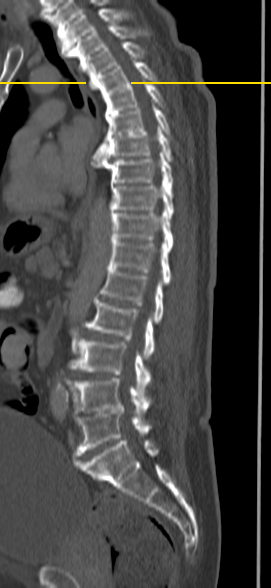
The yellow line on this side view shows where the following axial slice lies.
The line crosses the T5 vertebral body.
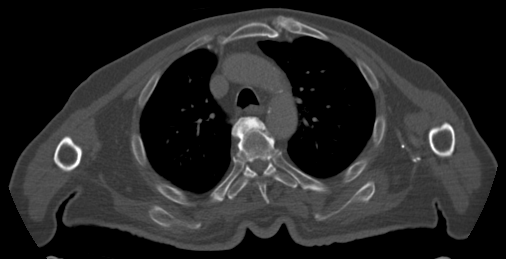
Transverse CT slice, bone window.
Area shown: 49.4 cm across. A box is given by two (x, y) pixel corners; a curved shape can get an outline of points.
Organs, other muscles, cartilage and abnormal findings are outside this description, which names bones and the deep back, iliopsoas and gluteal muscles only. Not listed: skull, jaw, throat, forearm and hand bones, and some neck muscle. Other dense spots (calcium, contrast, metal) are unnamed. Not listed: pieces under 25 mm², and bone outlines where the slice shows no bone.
[{"structure": "part of T4", "location": "(243, 117)-(257, 121)"}, {"structure": "T5 vertebra", "location": "(232, 117)-(274, 161) and (258, 182)-(268, 201)"}, {"structure": "part of T6", "location": "(228, 166)-(256, 198) and (265, 163)-(296, 187)"}, {"structure": "left 2nd rib", "location": "(298, 23)-(327, 39)"}, {"structure": "left 3rd rib", "location": "(359, 62)-(378, 90)"}, {"structure": "left 4th rib", "location": "(372, 117)-(384, 145)"}, {"structure": "left 5th rib", "location": "(345, 162)-(365, 182)"}, {"structure": "left 6th rib", "location": "outline (278, 151) (289, 165) (321, 183) (325, 190) (302, 187) (274, 162)"}, {"structure": "right 2nd rib", "location": "(185, 40)-(201, 53)"}, {"structure": "right 3rd rib", "location": "(138, 74)-(157, 107)"}, {"structure": "right 4th rib", "location": "(132, 136)-(145, 165)"}, {"structure": "right 5th rib", "location": "(157, 185)-(191, 205)"}, {"structure": "right 6th rib", "location": "outline (234, 157) (242, 162) (242, 169) (222, 199) (215, 199) (211, 194) (233, 170)"}, {"structure": "sternum", "location": "(220, 23)-(279, 44)"}, {"structure": "left humerus", "location": "(428, 122)-(455, 156)"}, {"structure": "right humerus", "location": "(54, 135)-(82, 171)"}, {"structure": "left scapula", "location": "outline (368, 180) (373, 181) (374, 191) (366, 201) (353, 200) (338, 212) (321, 220) (316, 216) (316, 214) (325, 216) (337, 211)"}, {"structure": "right scapula", "location": "outline (152, 205) (161, 207) (178, 220) (199, 225) (192, 228) (176, 222) (167, 226) (162, 225) (149, 215)"}, {"structure": "left deep back muscles", "location": "(269, 183)-(299, 202)"}, {"structure": "right deep back muscles", "location": "(231, 185)-(259, 207)"}]